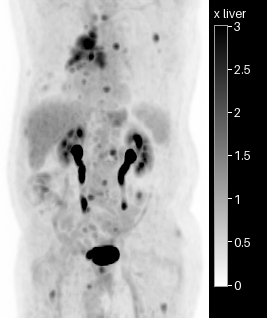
FDG PET maximum intensity projection (MIP), seen from 25° left of the front (left anterior oblique), from the shoulders to the upper thighs; darker means more uptake.
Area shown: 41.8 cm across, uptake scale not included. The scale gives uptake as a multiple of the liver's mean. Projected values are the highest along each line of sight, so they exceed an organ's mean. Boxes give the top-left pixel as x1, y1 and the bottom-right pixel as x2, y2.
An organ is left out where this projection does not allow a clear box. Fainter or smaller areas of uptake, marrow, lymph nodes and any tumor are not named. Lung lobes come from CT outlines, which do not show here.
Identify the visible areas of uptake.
From top to bottom:
Liver: x1=25 y1=100 x2=109 y2=180; projected value about 1.1 x the liver's mean
Spleen: x1=128 y1=107 x2=170 y2=150; projected value about 0.8 x the liver's mean
Right kidney: x1=55 y1=127 x2=88 y2=178; peak above 3 times the liver's mean, the top of the scale
Left kidney: x1=121 y1=129 x2=155 y2=185; peak above 3 times the liver's mean, the top of the scale
Urinary bladder: x1=83 y1=242 x2=121 y2=268; peak above 3 times the liver's mean, the top of the scale
An area of increased uptake lies in the chest, right of the midline, covering x1=65 y1=24 x2=108 y2=70; peak above 3 times the liver's mean, the top of the scale. There is a focus of increased uptake over the spine (peak uptake 2.5 times the liver's mean), at x1=109 y1=149 x2=116 y2=155. A focus of increased uptake lies in the chest, left of the midline, at x1=153 y1=34 x2=160 y2=40; peak uptake 2.2 times the liver's mean.
Further areas of uptake project over the abdomen or pelvis at x1=75 y1=156 x2=86 y2=183, x1=80 y1=194 x2=88 y2=213 and x1=121 y1=202 x2=127 y2=210; highest among them: peak above 3 times the liver's mean, the top of the scale.